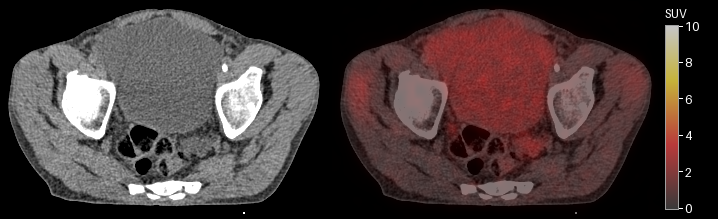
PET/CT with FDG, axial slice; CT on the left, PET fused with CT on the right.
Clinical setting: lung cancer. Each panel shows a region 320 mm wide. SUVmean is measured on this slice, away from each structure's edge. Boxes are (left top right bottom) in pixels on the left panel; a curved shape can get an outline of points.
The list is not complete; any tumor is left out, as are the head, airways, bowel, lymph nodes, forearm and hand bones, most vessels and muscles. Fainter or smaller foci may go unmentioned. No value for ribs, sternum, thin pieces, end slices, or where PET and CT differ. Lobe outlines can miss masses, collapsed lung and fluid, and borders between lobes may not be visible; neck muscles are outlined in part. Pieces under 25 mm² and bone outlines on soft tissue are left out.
Pelvic level.
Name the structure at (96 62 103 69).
Right external iliac or femoral vein.
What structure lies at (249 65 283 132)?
Left gluteus minimus, SUVmean about 0.9.
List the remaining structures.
Right iliopsoas: (53 47 100 77); SUVmean about 0.9
Right ilium and acetabulum: (63 70 116 138); SUVmean about 0.6
Sacrum: (146 181 200 198) and (129 184 145 194); SUVmean about 0.5
Left ilium and acetabulum: (215 67 262 138); SUVmean about 0.7
Urinary bladder: (121 84 201 129); peak SUV 3.0 in this picture
Right external iliac or femoral artery: (89 53 97 63)
Left external iliac vein: (215 67 223 80)
Right gluteus medius: outline 20,70 26,70 31,76 34,103 39,114 61,138 74,142 82,150 82,158 73,157 57,144 47,143 24,129 16,115 12,97 13,76; SUVmean about 1.3
Left gluteus medius: outline 297,65 305,68 313,79 313,95 305,115 293,129 276,140 252,155 244,154 247,142 286,109 290,94 289,70; SUVmean about 1.1
Right gluteus minimus: outline 43,73 48,76 52,98 74,125 75,132 58,126 41,107 38,81; SUVmean about 0.8
Right gluteus maximus: outline 29,135 51,145 81,169 119,182 126,195 112,198 72,188 40,160; SUVmean about 0.6
Left iliopsoas: (227 45 271 78); SUVmean about 0.9
Left gluteus maximus: outline 290,130 293,130 293,135 285,157 259,189 226,197 210,197 204,192 213,182 237,172; SUVmean about 0.8
Left external iliac or femoral artery: (221 56 231 71)